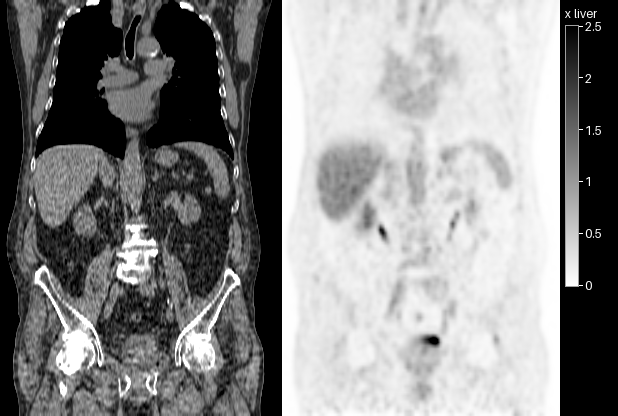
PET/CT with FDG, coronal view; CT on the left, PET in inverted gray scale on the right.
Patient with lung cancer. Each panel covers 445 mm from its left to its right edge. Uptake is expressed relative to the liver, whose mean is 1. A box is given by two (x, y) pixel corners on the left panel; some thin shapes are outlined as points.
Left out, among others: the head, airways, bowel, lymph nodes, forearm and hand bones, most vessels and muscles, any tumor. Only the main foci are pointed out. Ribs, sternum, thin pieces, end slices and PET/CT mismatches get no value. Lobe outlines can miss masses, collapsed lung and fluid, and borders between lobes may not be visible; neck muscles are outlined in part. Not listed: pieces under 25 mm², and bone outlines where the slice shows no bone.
The plane lies in the middle of the trunk.
Structures:
Left adrenal gland: (153, 166)-(163, 180)
Urinary bladder: (123, 335)-(157, 359); peak above 2.5 times the liver's mean, the top of the scale
Left kidney: (179, 194)-(201, 224)
Right kidney: (72, 203)-(96, 237)
Liver: (34, 144)-(102, 227); here 1.1 times the whole liver's mean
Left lower lobe: (147, 84)-(232, 155); mean uptake 0.2 times the liver's
Right lower lobe: (36, 103)-(124, 155); mean uptake 0.2 times the liver's
Right middle lobe: (47, 78)-(105, 121); mean uptake 0.2 times the liver's
Left upper lobe: (154, 3)-(218, 105); mean uptake 0.2 times the liver's
Right upper lobe: (56, 0)-(121, 80); mean uptake 0.2 times the liver's
Spleen: outline (180, 141) (199, 141) (200, 144) (207, 144) (208, 147) (216, 150) (220, 159) (223, 160) (227, 172) (228, 193) (224, 193) (223, 196) (222, 193) (217, 193) (214, 190) (214, 175) (209, 171) (203, 156) (197, 155) (192, 149) (174, 146) (174, 144) (179, 144); mean uptake 0.6 times the liver's
Stomach: (154, 147)-(178, 165); mean uptake 0.8 times the liver's
Left atrium: (110, 88)-(150, 121); mean uptake 0.7 times the liver's
Aorta: (124, 134)-(142, 212) and (137, 38)-(159, 55); mean uptake 0.8 times the liver's
Left iliac artery: (152, 278)-(163, 287) and (168, 300)-(172, 309)
Left iliac vein: (139, 282)-(153, 296) and (166, 310)-(172, 321); mean uptake 0.6 times the liver's
Right iliac vein: (103, 282)-(118, 318)
Inferior vena cava: (99, 153)-(115, 187); mean uptake 0.7 times the liver's
Portal and splenic vein: (187, 172)-(192, 177)
Pulmonary artery: (101, 66)-(136, 87) and (145, 63)-(163, 74); mean uptake 0.7 times the liver's
Left gluteus medius: (232, 291)-(248, 346); mean uptake 0.2 times the liver's
Right gluteus medius: (24, 291)-(44, 349); mean uptake 0.2 times the liver's
Left gluteus minimus: (217, 300)-(231, 349); mean uptake 0.2 times the liver's
Right gluteus minimus: (43, 294)-(58, 349); mean uptake 0.3 times the liver's
Left iliopsoas: outline (165, 253) (173, 256) (173, 259) (179, 263) (185, 278) (188, 296) (191, 300) (194, 300) (195, 297) (203, 297) (204, 294) (211, 291) (219, 275) (222, 275) (222, 284) (217, 296) (211, 302) (208, 302) (207, 306) (201, 309) (186, 327) (179, 327) (170, 291) (168, 290) and (203, 375)-(216, 399); mean uptake 0.2 times the liver's
Right iliopsoas: (55, 250)-(110, 321) and (67, 382)-(71, 390); mean uptake 0.2 times the liver's
Left ilium and acetabulum: outline (226, 269) (231, 269) (237, 275) (239, 284) (236, 284) (224, 297) (218, 315) (209, 328) (210, 340) (207, 343) (199, 340) (198, 343) (192, 343) (186, 349) (181, 349) (180, 365) (176, 365) (174, 353) (179, 335) (196, 316) (200, 315) (202, 310) (206, 309) (208, 303) (215, 299) (221, 290); mean uptake 0.2 times the liver's
Left pubic bone: (146, 372)-(156, 393); mean uptake 0.3 times the liver's
Right ilium and acetabulum: outline (41, 266) (45, 266) (47, 269) (49, 281) (60, 299) (67, 303) (67, 306) (71, 307) (72, 310) (77, 310) (94, 328) (103, 357) (102, 365) (98, 365) (97, 357) (94, 356) (92, 350) (85, 343) (66, 343) (63, 340) (64, 325) (53, 306) (52, 300) (35, 281) (35, 272); mean uptake 0.3 times the liver's
Right pubic bone: (119, 375)-(130, 396); mean uptake 0.3 times the liver's
Left femur: (183, 341)-(215, 371); mean uptake 0.1 times the liver's
Right femur: (56, 338)-(94, 377) and (60, 382)-(66, 396); mean uptake 0.2 times the liver's
Vertebrae (parts of three levels): (123, 225)-(146, 246) and (149, 241)-(153, 243) and (117, 250)-(154, 274) and (124, 278)-(135, 284); mean uptake 0.4 times the liver's
Right ribs: (86, 0)-(98, 5) and (67, 9)-(79, 15) and (59, 22)-(63, 27) and (55, 38)-(59, 46) and (53, 56)-(57, 68) and (49, 75)-(54, 87) and (45, 97)-(51, 108) and (36, 125)-(42, 137) and (31, 160)-(34, 171) and (29, 197)-(34, 205)
Left ribs: (180, 3)-(192, 12) and (200, 16)-(210, 24) and (214, 34)-(219, 40) and (217, 50)-(221, 58) and (218, 69)-(223, 77) and (219, 84)-(224, 96) and (221, 106)-(226, 118) and (230, 134)-(233, 146) and (235, 166)-(237, 177) and (232, 200)-(237, 212)
On PET there is increased uptake at (143, 338)-(156, 343), in or next to the urinary bladder (peak above 2.5 times the liver's mean, the top of the scale). On PET there is increased uptake at (98, 228)-(101, 234), in or next to the right kidney (peak uptake 2.3 times the liver's mean).